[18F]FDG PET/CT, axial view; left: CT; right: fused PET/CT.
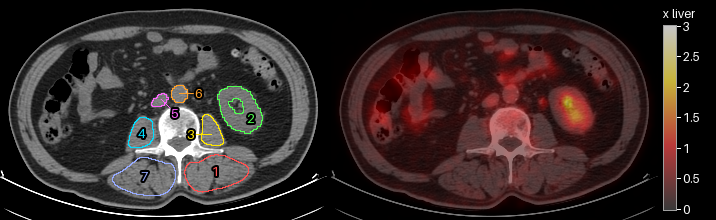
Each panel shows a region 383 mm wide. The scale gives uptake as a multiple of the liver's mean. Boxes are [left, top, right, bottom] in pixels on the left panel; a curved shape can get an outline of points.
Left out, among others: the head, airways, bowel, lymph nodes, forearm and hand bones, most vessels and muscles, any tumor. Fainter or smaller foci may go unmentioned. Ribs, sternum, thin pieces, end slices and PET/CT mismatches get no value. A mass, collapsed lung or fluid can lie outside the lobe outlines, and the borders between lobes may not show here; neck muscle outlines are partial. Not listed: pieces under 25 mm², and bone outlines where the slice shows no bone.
Abdominal level.
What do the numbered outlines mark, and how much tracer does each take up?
1: left paraspinal muscles, about 0.3 x liver
2: left kidney, about 1.0 x liver
3: left psoas muscle, about 0.2 x liver
4: right psoas muscle, about 0.3 x liver
5: IVC
6: aorta, about 0.8 x liver
7: right paraspinal muscles, about 0.2 x liver
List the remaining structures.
Vertebra: outline 172,108 184,108 192,112 198,121 198,143 204,148 222,151 204,153 199,157 186,153 179,163 179,181 178,161 173,154 166,155 163,151 159,154 136,152 155,148 160,143 160,118; about 0.7 x liver
On PET there is increased uptake at [234, 99, 239, 106], in or next to the left kidney (up to 2.4 x liver).